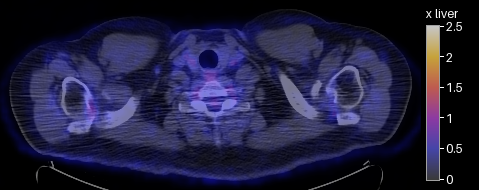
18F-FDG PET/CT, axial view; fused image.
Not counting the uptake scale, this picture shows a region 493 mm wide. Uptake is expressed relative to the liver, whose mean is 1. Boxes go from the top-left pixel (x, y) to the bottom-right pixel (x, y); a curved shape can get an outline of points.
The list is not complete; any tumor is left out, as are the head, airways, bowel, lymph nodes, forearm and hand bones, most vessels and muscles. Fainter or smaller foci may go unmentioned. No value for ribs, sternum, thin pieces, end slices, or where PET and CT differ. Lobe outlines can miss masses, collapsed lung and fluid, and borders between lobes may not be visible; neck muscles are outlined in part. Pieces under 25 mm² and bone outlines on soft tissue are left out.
Level of the lower cervical spine.
| Structure | Location | Uptake |
|---|---|---|
| left thyroid lobe | (219, 52) to (227, 67) | - |
| right thyroid lobe | (187, 54) to (197, 71) | - |
| left deep back muscles (part) | (221, 115) to (244, 140) | mean uptake 0.3 times the liver's |
| right deep back muscles (part) | (181, 114) to (207, 139) | mean uptake 0.3 times the liver's |
| left clavicle | outline (282, 77) (307, 102) (320, 107) (315, 118) (305, 116) (293, 106) | mean uptake 0.2 times the liver's |
| right clavicle | (94, 99) to (134, 126) | - |
| left humerus | (328, 65) to (362, 108) | mean uptake 0.2 times the liver's |
| right humerus | (62, 75) to (90, 118) | mean uptake 0.2 times the liver's |
| left scapula | (333, 105) to (358, 123) and (312, 82) to (319, 95) | - |
| right scapula | (69, 110) to (94, 132) | mean uptake 0.4 times the liver's |
| vertebrae (parts of two levels) | (182, 81) to (239, 97) and (222, 100) to (249, 110) and (191, 101) to (222, 117) and (197, 102) to (206, 110) and (179, 103) to (193, 111) and (222, 104) to (232, 108) | mean uptake 0.5 times the liver's |